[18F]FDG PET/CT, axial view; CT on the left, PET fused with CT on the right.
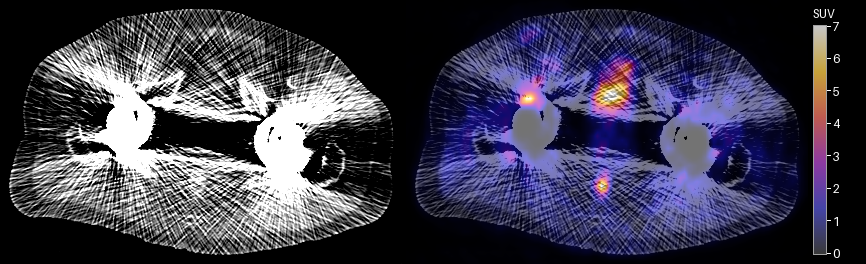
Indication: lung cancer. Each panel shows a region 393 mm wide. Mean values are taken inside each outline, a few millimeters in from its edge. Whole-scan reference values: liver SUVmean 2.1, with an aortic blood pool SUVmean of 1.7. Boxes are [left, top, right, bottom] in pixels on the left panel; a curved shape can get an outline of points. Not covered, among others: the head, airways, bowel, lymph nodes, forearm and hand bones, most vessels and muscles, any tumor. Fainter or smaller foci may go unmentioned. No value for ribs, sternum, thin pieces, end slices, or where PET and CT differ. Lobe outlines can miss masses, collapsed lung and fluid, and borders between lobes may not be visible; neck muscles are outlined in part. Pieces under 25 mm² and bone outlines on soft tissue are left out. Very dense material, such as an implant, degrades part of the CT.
Pelvic level.
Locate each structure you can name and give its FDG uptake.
[{"structure": "bladder", "location": "[187, 61, 226, 113]", "uptake": "peak above the display maximum of SUV 7"}, {"structure": "right femoral artery", "location": "[134, 56, 140, 62]"}, {"structure": "left gluteus maximus", "location": "[214, 202, 328, 236]", "uptake": "mean SUV 0.8"}, {"structure": "right gluteus maximus", "location": "[44, 171, 165, 227]", "uptake": "mean SUV 0.8"}, {"structure": "left pelvic bone", "location": "[238, 77, 305, 192]", "uptake": "mean SUV 1.2"}, {"structure": "right pelvic bone", "location": "[106, 74, 182, 176]", "uptake": "mean SUV 0.8 away from the focus"}, {"structure": "coccyx or lowest sacrum", "location": "[185, 214, 197, 224]"}, {"structure": "left femur", "location": "[254, 117, 311, 170]", "uptake": "mean SUV 0.2"}, {"structure": "right femur", "location": "[95, 95, 153, 152] and [69, 152, 108, 165]", "uptake": "mean SUV 0.3"}]
Focal uptake in the right pelvic bone, at [115, 93, 129, 103]: SUV up to 6.9 here.
There is increased uptake outside the named organs at [191, 179, 201, 192] (peak above the display maximum of SUV 7).